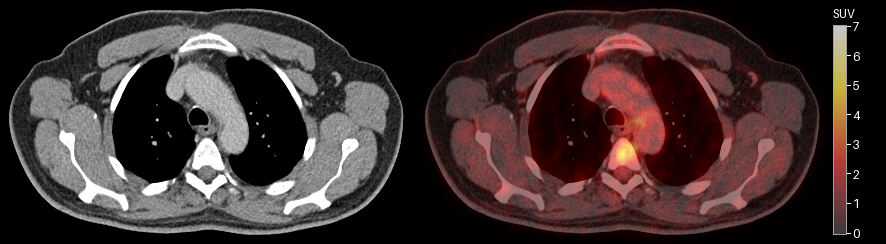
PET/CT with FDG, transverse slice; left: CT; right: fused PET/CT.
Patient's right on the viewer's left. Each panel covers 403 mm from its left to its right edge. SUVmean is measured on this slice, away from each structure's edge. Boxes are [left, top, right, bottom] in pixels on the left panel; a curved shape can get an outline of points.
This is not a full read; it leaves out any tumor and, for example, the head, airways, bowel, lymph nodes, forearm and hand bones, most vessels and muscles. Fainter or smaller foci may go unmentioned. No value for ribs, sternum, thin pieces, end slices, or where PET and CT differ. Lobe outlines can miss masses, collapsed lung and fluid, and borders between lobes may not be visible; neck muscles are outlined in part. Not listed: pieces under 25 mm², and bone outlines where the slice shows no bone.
Thoracic level.
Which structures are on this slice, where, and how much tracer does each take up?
Outlined structures:
- Lower lobe of the left lung: [230, 155, 284, 183]
- Upper lobe of the left lung: [228, 58, 306, 174]; mean SUV 0.7
- Upper lobe of the right lung: [113, 57, 193, 182]; mean SUV 0.5
- Aorta: [187, 70, 247, 152]; mean SUV 1.9
- Left paraspinal muscles: [213, 187, 241, 208]; mean SUV 0.9
- Right paraspinal muscles: [171, 187, 204, 208]; mean SUV 1.0
- Left scapula: outline 347,139 356,140 357,146 346,156 340,173 325,190 329,204 321,207 308,202 286,212 288,202 321,189 337,173 342,144; mean SUV 1.1
- Right scapula: outline 62,131 73,135 73,155 84,174 98,186 123,195 126,208 102,193 90,201 80,197 86,186 85,180 59,137; mean SUV 1.3
- Sternum: [180, 33, 235, 51]
- Vertebra: [193, 140, 222, 169] and outline 187,175 198,178 205,184 210,184 223,177 226,180 207,196 201,189 187,182; mean SUV 3.8
- Right ribs: [111, 66, 136, 111] and [110, 158, 125, 179] and [145, 181, 167, 194]
- Left ribs: [277, 69, 301, 106] and [304, 140, 313, 159] and [225, 171, 234, 182] and [267, 183, 292, 194]